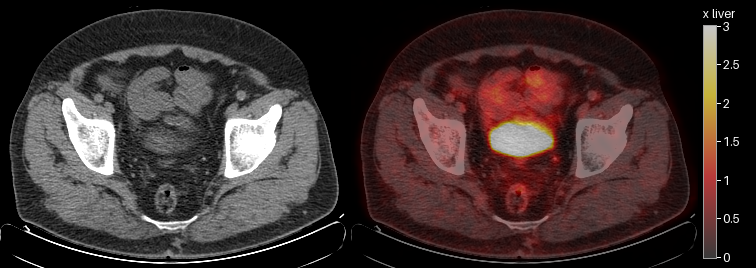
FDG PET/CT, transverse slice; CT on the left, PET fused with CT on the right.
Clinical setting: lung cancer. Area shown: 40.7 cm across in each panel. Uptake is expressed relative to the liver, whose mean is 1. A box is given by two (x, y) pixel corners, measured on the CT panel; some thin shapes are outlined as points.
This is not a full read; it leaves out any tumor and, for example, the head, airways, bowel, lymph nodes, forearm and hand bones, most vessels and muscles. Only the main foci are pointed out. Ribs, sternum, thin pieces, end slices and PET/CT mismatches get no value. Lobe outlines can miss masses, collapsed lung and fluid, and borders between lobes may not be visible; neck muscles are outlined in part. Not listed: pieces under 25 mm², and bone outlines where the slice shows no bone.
Pelvic level.
Outlined structures:
- Urinary bladder: (153, 134)-(170, 144)
- Left external iliac or femoral artery: (236, 91)-(245, 100)
- Right external iliac artery: (95, 94)-(102, 102)
- Left external iliac or femoral vein: (225, 103)-(237, 116)
- Right external iliac vein: (104, 102)-(114, 113)
- Left gluteus maximus: (191, 179)-(311, 240); mean uptake 0.3 times the liver's
- Right gluteus maximus: (32, 171)-(146, 238); mean uptake 0.3 times the liver's
- Left gluteus medius: (270, 113)-(315, 179); mean uptake 0.3 times the liver's
- Right gluteus medius: (25, 108)-(62, 177); mean uptake 0.3 times the liver's
- Left gluteus minimus: outline (289, 109) (296, 113) (289, 145) (272, 167) (258, 172) (277, 141) (284, 114); mean uptake 0.2 times the liver's
- Right gluteus minimus: outline (49, 100) (56, 104) (61, 131) (83, 167) (69, 163) (49, 140) (44, 116) (45, 105); mean uptake 0.3 times the liver's
- Left iliopsoas: (238, 90)-(285, 117); mean uptake 0.3 times the liver's
- Right iliopsoas: (59, 86)-(106, 120); mean uptake 0.3 times the liver's
- Left ilium and acetabulum: (225, 105)-(280, 177); mean uptake 0.2 times the liver's
- Right ilium: (62, 99)-(113, 174); mean uptake 0.5 times the liver's
- Coccyx or lowest sacrum: outline (142, 217) (162, 223) (184, 222) (196, 217) (184, 227) (174, 229) (160, 228)
Increased uptake in or close to the urinary bladder lies at (139, 122)-(201, 156); peak over 3 x liver, where the scale ends.